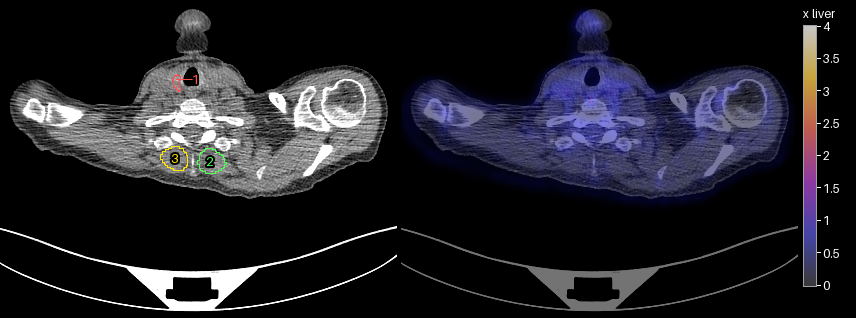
PET/CT with FDG, axial slice; CT on the left, PET fused with CT on the right.
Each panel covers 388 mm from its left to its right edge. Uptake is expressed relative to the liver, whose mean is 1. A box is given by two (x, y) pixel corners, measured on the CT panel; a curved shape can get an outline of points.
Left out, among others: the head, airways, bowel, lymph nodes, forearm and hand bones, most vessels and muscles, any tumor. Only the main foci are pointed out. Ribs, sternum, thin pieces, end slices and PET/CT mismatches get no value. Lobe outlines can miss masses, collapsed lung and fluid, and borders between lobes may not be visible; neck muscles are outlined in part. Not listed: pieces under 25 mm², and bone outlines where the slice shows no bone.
Level of the thoracic inlet.
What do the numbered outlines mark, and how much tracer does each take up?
1: right thyroid lobe
2: left deep back muscles, mean uptake 0.3 times the liver's
3: right deep back muscles, mean uptake 0.4 times the liver's
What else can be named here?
Left clavicle: (269, 92)-(285, 112)
Right clavicle: (46, 104)-(83, 124); mean uptake 0.4 times the liver's
Left humerus: (321, 79)-(365, 127); mean uptake 0.2 times the liver's
Left scapula: (294, 87)-(332, 131) and outline (321, 145) (330, 145) (333, 150) (311, 173) (304, 175) (316, 157); mean uptake 0.4 times the liver's
Right scapula: (23, 99)-(46, 122); mean uptake 0.6 times the liver's
Vertebrae (parts of three levels): (180, 98)-(204, 110) and (173, 111)-(212, 127) and (204, 131)-(229, 150) and (156, 134)-(183, 148) and (200, 137)-(207, 142)
Right ribs: (145, 112)-(175, 125) and (150, 138)-(160, 143)
Left ribs: (212, 114)-(243, 125) and (226, 138)-(239, 144)